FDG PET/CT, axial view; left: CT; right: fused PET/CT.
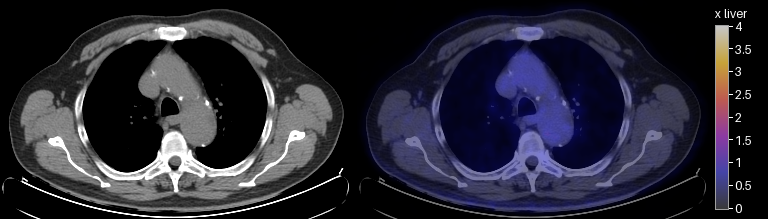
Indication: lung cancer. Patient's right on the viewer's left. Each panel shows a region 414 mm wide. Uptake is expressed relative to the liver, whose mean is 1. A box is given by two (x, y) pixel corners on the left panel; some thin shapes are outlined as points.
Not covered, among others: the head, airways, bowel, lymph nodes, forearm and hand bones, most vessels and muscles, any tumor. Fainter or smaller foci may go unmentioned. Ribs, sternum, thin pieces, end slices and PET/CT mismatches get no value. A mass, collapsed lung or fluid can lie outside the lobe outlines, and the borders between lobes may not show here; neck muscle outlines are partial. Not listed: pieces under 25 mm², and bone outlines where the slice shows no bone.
Chest.
On this slice:
- Left lower lobe: (197, 151)-(241, 168)
- Left upper lobe: (174, 38)-(266, 159); mean uptake 0.2 times the liver's
- Right upper lobe: (83, 41)-(164, 171); mean uptake 0.3 times the liver's
- Aorta: (155, 55)-(216, 146); mean uptake 0.7 times the liver's
- Left deep back muscles: (180, 174)-(204, 189); mean uptake 0.3 times the liver's
- Right deep back muscles: (145, 175)-(171, 190); mean uptake 0.3 times the liver's
- Left scapula: outline (294, 130) (304, 133) (303, 137) (291, 141) (284, 156) (258, 175) (254, 185) (239, 185) (250, 181) (267, 165) (276, 161) (284, 153) (288, 137)
- Right scapula: outline (54, 137) (59, 137) (62, 140) (70, 159) (77, 166) (109, 185) (103, 187) (96, 178) (75, 167) (60, 146) (49, 142) (49, 139)
- Sternum: (156, 27)-(186, 41)
- Vertebrae (parts of two levels): (163, 132)-(186, 149) and outline (165, 147) (166, 151) (184, 149) (185, 161) (203, 175) (179, 170) (182, 159) (174, 154) (167, 160) (169, 170) (146, 179) (146, 175) (164, 161) and (169, 172)-(181, 190)
- Right ribs: (75, 91)-(84, 116) and (79, 127)-(87, 146) and outline (159, 152) (160, 163) (138, 179) (113, 178) (98, 165) (102, 163) (123, 173) (135, 172) (153, 162)
- Left ribs: (263, 80)-(273, 106) and (261, 121)-(271, 145) and outline (189, 151) (195, 160) (212, 169) (232, 167) (245, 160) (252, 161) (237, 174) (209, 175) (189, 162)